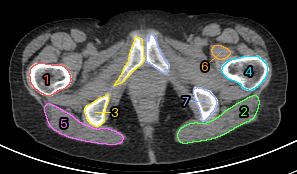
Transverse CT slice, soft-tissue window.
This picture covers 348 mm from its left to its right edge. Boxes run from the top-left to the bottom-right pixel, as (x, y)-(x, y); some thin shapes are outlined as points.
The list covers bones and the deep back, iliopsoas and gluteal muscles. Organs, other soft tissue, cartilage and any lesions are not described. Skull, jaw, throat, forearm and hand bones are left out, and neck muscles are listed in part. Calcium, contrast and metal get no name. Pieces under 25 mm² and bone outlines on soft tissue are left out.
Pelvic level.
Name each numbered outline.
1: right femur
2: left gluteus maximus
3: right pelvic bone
4: left femur
5: right gluteus maximus
6: left iliopsoas muscle
7: left pelvic bone
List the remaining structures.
Right iliopsoas muscle: (64, 54)-(80, 69)